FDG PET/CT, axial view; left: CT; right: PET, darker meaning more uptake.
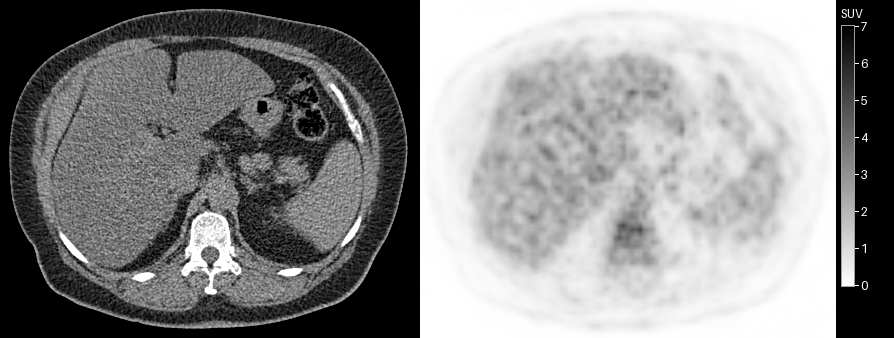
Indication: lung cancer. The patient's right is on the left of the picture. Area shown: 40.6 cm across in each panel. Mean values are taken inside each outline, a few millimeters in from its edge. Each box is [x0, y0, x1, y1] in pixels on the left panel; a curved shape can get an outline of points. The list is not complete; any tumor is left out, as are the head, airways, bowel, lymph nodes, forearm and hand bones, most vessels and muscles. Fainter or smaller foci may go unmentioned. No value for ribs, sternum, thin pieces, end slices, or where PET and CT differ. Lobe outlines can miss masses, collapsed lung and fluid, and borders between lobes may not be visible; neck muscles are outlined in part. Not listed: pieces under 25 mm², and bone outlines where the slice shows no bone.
Abdominal level.
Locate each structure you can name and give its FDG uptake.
Anatomy and uptake:
- Left adrenal gland: [240, 174, 265, 193]
- Right adrenal gland: [166, 193, 182, 227]
- Liver: [52, 50, 272, 267]; SUVmean 2.1
- Pancreas: [275, 156, 308, 183] and [250, 153, 272, 170]; SUVmean 1.4
- Spleen: [286, 140, 362, 250]; SUVmean 1.9
- Stomach: [240, 96, 282, 136]; SUVmean 1.8
- Aorta: [207, 179, 235, 209]; SUVmean 2.3
- Inferior vena cava: [166, 167, 197, 193]; SUVmean 2.6
- Portal and splenic vein: [240, 154, 254, 173] and [144, 131, 163, 146]
- Left deep back muscles: [218, 268, 299, 303]; SUVmean 0.7
- Right deep back muscles: [126, 268, 203, 307]; SUVmean 0.7
- Vertebrae (parts of two levels): [181, 211, 240, 275] and [210, 268, 219, 280] and [206, 284, 214, 293]; SUVmean 3.5
- Right ribs: [59, 231, 86, 261] and [185, 249, 189, 256] and [132, 273, 152, 280]
- Left ribs: [347, 114, 360, 138] and [343, 216, 360, 244] and [280, 268, 302, 275]